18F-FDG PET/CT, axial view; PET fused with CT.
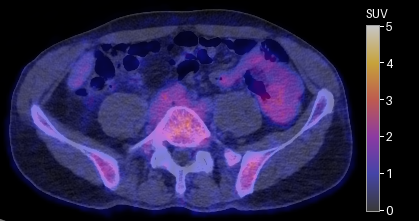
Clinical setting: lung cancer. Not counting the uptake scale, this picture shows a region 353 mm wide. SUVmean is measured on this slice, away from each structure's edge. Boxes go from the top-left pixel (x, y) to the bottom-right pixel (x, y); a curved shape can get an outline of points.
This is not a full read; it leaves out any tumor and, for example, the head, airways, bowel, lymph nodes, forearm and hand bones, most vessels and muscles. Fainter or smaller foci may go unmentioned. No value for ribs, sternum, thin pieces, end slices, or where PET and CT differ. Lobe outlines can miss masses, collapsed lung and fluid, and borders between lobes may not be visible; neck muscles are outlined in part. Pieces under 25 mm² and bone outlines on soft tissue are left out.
Pelvic level.
Structures:
Liver: (67, 53) to (93, 89)
Left iliac artery: (200, 98) to (211, 110)
Right common iliac artery: (166, 85) to (185, 95)
Left iliac vein: (172, 96) to (205, 117)
Right common iliac vein: (148, 94) to (168, 118); SUVmean about 1.6
Left deep back muscles: (189, 174) to (232, 203); SUVmean about 0.6
Right deep back muscles: (123, 164) to (173, 201); SUVmean about 0.6
Left gluteus medius: outline (324, 119) (328, 125) (316, 152) (290, 175) (271, 186) (260, 187) (258, 178) (267, 163); SUVmean about 0.5
Right gluteus medius: outline (40, 135) (86, 158) (97, 173) (97, 181) (92, 183) (61, 163) (42, 144); SUVmean about 0.6
Left psoas: (210, 93) to (258, 133); SUVmean about 0.5
Left iliacus: outline (307, 109) (309, 111) (303, 123) (288, 137) (260, 149) (250, 147) (264, 136) (291, 126); SUVmean about 0.6
Right psoas: (98, 93) to (146, 135); SUVmean about 0.5
Right iliacus: outline (54, 120) (96, 140) (103, 147) (89, 146) (68, 137) (55, 126)
Left ilium: outline (321, 89) (332, 95) (330, 112) (269, 157) (258, 171) (252, 190) (240, 196) (236, 181) (244, 155) (288, 141) (308, 120); SUVmean about 1.6
Right ilium: outline (33, 105) (59, 133) (116, 162) (118, 181) (113, 189) (106, 186) (89, 158) (48, 135) (35, 123) (31, 112); SUVmean about 1.6
Sacrum: (224, 150) to (240, 164)
Vertebra: outline (174, 107) (193, 111) (209, 132) (193, 146) (179, 146) (167, 140) (160, 142) (176, 166) (187, 168) (198, 156) (205, 163) (206, 171) (185, 173) (182, 192) (176, 190) (176, 177) (166, 167) (155, 165) (160, 151) (157, 146) (146, 152) (130, 149) (152, 133); SUVmean about 2.1